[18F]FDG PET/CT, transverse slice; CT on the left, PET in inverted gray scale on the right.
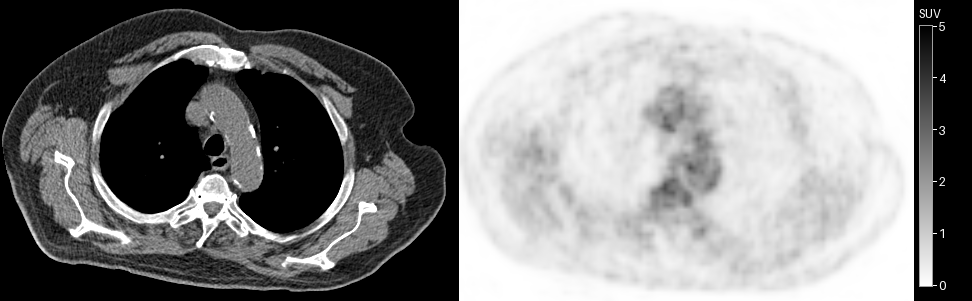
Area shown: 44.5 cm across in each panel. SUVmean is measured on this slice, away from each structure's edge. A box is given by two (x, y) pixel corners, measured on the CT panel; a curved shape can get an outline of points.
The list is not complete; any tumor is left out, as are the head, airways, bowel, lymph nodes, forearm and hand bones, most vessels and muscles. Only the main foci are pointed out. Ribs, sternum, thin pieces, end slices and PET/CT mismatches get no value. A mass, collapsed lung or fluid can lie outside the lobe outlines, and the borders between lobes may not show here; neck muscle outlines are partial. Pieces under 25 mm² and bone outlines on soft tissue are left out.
Thoracic level.
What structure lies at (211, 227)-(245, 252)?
Left paraspinal muscles, mean SUV 0.8.
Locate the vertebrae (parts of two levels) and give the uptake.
At (197, 174)-(230, 203) and outline (200, 200) (203, 212) (207, 216) (195, 216) (187, 223) (172, 226) (172, 222) (180, 214) (196, 207) and (218, 207)-(247, 235) and (198, 217)-(217, 246); mean SUV 2.5.
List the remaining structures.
Sternum: (209, 47)-(247, 69)
Right ribs: (152, 53)-(182, 70) and (94, 107)-(108, 142) and outline (94, 170) (111, 193) (137, 213) (168, 211) (183, 203) (191, 191) (194, 191) (195, 199) (190, 207) (169, 221) (138, 223) (107, 203) (95, 182)
Right paraspinal muscles: (166, 222)-(200, 246); mean SUV 1.2
Upper lobe of the left lung: (237, 71)-(342, 227); mean SUV 0.5
Left scapula: outline (362, 201) (372, 203) (375, 210) (363, 213) (358, 226) (330, 247) (326, 256) (332, 266) (323, 268) (313, 263) (286, 262) (288, 257) (313, 256) (352, 230) (357, 223) (359, 203); mean SUV 1.1
Aorta: (201, 85)-(262, 190); mean SUV 2.0
Right scapula: outline (55, 152) (69, 157) (74, 163) (67, 184) (85, 217) (104, 228) (122, 232) (128, 239) (126, 241) (96, 230) (77, 236) (70, 232) (79, 225) (81, 214) (66, 189) (67, 171) (55, 160); mean SUV 1.1
Left ribs: outline (323, 97) (326, 102) (330, 103) (347, 128) (347, 138) (342, 144) (326, 109) and outline (351, 171) (353, 181) (342, 206) (322, 226) (301, 236) (320, 223) (323, 219) (320, 217) (331, 206) (346, 174) and outline (233, 195) (237, 207) (264, 230) (281, 237) (299, 236) (287, 241) (277, 241) (250, 232) (229, 209)
Lower lobe of the left lung: outline (240, 199) (296, 229) (277, 232) (261, 226) (244, 212)
Upper lobe of the right lung: (100, 62)-(208, 212); mean SUV 0.5